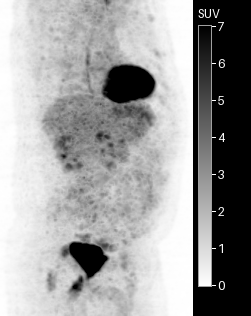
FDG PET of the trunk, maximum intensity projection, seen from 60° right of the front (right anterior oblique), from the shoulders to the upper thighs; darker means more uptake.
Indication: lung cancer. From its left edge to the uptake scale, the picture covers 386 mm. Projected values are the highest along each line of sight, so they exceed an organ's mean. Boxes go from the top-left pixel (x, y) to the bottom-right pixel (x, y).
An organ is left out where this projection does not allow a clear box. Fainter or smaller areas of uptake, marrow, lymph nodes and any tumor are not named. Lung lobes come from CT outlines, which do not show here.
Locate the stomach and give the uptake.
At (97, 91) to (159, 148); peak over SUV 7, where the scale ends.
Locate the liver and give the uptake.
At (40, 92) to (156, 172); projected value about SUV 3.2.
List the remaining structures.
Right kidney: (50, 126) to (88, 177); peak SUV 6.6 in this picture
Heart: (82, 57) to (157, 102); peak over SUV 7, where the scale ends
Urinary bladder: (66, 240) to (113, 280); peak over SUV 7, where the scale ends
Left kidney: (87, 125) to (120, 174); peak SUV 6.4 in this picture
Focal uptake in the lower neck, near the midline, at (102, 0) to (110, 6): peak SUV 5.3 in this picture. There is a focus of increased uptake in the chest, left of the midline (peak SUV 4.9 in this picture), at (84, 51) to (91, 67).
Further increased uptake at (68, 275) to (84, 294) and (96, 242) to (109, 250) (highest among them: peak over SUV 7, where the scale ends) lies outside the named organs, though on this projection it may overlap them. There is also increased uptake at (61, 246) to (68, 258) on this projection (peak SUV 5.5 in this picture).